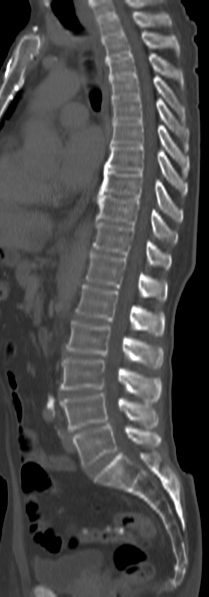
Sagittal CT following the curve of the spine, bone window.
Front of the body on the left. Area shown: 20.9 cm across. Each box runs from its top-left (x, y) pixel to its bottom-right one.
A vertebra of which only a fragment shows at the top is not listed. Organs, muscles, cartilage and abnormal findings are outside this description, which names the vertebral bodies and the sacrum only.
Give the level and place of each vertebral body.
The vertebral bodies shown are:
T1: (94, 0) to (113, 17) (cut by the top edge)
T2: (100, 18) to (121, 36)
T3: (105, 37) to (129, 56)
T4: (108, 57) to (135, 77)
T5: (111, 78) to (139, 96)
T6: (113, 99) to (142, 119)
T7: (113, 123) to (144, 144)
T8: (108, 147) to (144, 170)
T9: (103, 171) to (142, 194)
T10: (99, 195) to (139, 223)
T11: (95, 225) to (133, 252)
T12: (88, 255) to (126, 284)
L1: (77, 287) to (116, 317)
L2: (68, 321) to (109, 353)
L3: (63, 360) to (104, 389)
L4: (63, 394) to (106, 428)
L5: (74, 426) to (115, 464)
Sacrum and coccyx: (94, 453) to (187, 587)